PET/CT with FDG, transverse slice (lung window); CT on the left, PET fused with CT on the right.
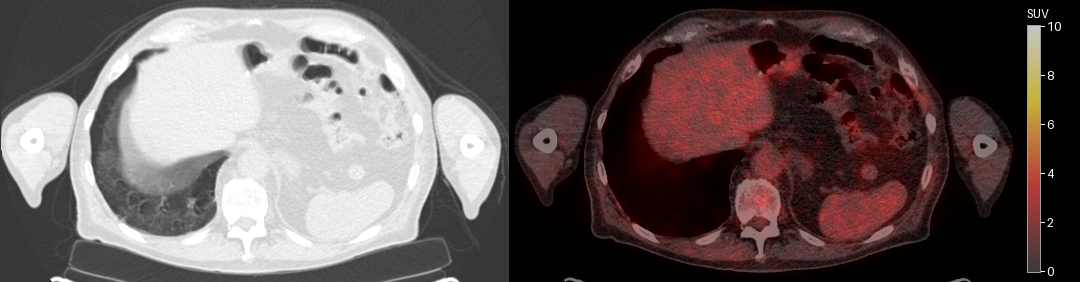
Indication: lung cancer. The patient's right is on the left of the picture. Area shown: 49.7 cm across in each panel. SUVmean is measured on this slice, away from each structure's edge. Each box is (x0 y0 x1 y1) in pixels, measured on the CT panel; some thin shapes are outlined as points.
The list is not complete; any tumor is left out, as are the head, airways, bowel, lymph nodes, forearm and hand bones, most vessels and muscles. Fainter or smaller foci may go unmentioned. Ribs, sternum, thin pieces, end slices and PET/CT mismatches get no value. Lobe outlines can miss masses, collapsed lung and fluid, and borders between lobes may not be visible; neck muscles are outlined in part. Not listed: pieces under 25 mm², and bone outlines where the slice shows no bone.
Lower chest and upper abdomen.
| Structure | Location | Uptake |
|---|---|---|
| liver | (129 39 259 138) | mean SUV 2.2 |
| lower lobe of the right lung | outline 143,50 150,54 136,64 136,79 133,88 123,100 119,110 119,120 122,125 108,125 105,128 104,136 107,139 102,141 103,146 99,149 101,155 99,161 102,164 97,166 97,170 109,173 110,180 106,176 100,178 100,182 106,188 104,191 106,197 112,197 115,188 118,193 155,193 158,189 166,189 168,192 186,192 200,178 199,173 205,170 205,166 199,163 213,161 211,155 200,155 207,153 227,156 227,159 217,169 214,180 214,200 216,201 214,216 200,228 179,236 149,234 132,228 123,220 118,219 101,194 92,169 91,124 98,104 107,86 122,75 131,65 134,56 and (107 142 122 155) | mean SUV 0.4 |
| pancreas | (271 112 276 120) | - |
| spleen | (306 181 393 239) | mean SUV 2.3 |
| stomach with its contents | (240 39 288 75) and (278 152 299 177) | mean SUV 1.5 |
| aorta | (237 150 268 177) | mean SUV 2.0 |
| IVC | (204 140 217 146) | - |
| left paraspinal muscles | (254 240 313 260) | mean SUV 0.8 |
| right paraspinal muscles | (189 241 240 259) | mean SUV 1.4 |
| left humerus | (460 134 483 157) | mean SUV 0.4 |
| right humerus | (20 128 43 152) | mean SUV 0.4 |
| vertebra | (221 180 267 257) | mean SUV 1.9 |
| right ribs | (109 57 126 80) and (84 110 93 128) and (84 161 93 183) and (118 223 143 240) and (181 232 206 243) | - |
| left ribs | (386 60 404 86) and (414 113 422 131) and (409 164 419 188) and (352 226 379 242) and (287 230 311 245) | - |